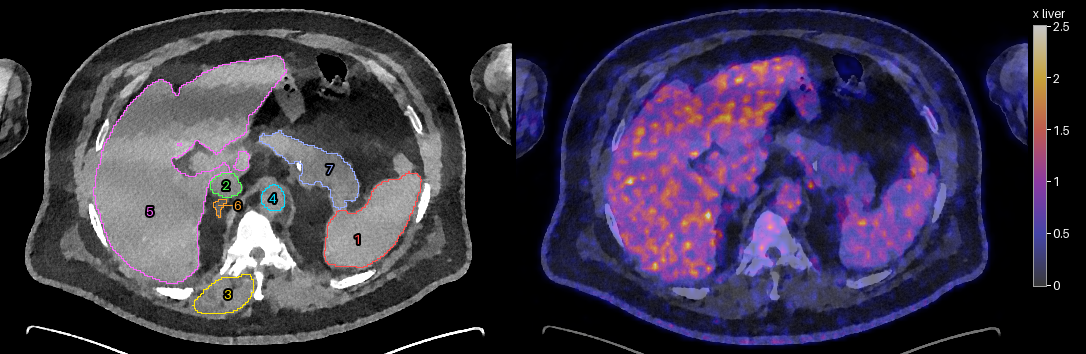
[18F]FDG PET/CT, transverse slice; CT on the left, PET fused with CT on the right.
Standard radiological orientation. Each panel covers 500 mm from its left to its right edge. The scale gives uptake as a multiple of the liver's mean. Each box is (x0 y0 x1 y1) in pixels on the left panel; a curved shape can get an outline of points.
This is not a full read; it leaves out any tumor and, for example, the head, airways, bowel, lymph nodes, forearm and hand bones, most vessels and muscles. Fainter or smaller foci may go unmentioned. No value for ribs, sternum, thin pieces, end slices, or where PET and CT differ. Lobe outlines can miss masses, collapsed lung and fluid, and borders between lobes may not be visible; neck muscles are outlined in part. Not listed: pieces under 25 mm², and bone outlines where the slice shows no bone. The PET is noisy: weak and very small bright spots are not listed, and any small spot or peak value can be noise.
The slice passes through the abdomen.
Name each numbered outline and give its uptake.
1: spleen, mean uptake 0.8 times the liver's
2: inferior vena cava, mean uptake 0.9 times the liver's
3: right deep back muscles, mean uptake 0.2 times the liver's
4: aorta, mean uptake 1.0 times the liver's
5: liver, here 1.1 times the whole liver's mean
6: right adrenal gland
7: pancreas, mean uptake 0.6 times the liver's
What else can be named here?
Stomach: (275 73 303 118); mean uptake 0.8 times the liver's
Portal and splenic vein: (192 153 226 172); mean uptake 0.9 times the liver's
Left deep back muscles: (264 273 327 307); mean uptake 0.2 times the liver's
Vertebrae (parts of two levels): (229 210 289 275) and (255 276 261 299); mean uptake 0.7 times the liver's
Right ribs: (97 120 108 148) and (89 203 105 244) and (219 252 233 274) and (155 288 191 298)
Left ribs: (406 106 420 131) and (417 183 430 221) and (280 246 296 267) and (331 269 374 287)